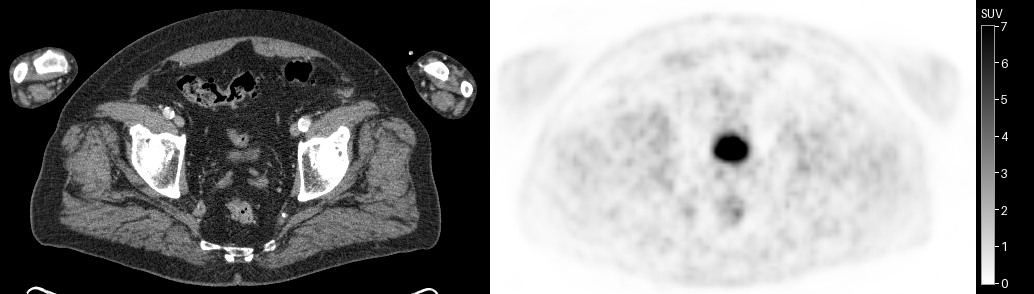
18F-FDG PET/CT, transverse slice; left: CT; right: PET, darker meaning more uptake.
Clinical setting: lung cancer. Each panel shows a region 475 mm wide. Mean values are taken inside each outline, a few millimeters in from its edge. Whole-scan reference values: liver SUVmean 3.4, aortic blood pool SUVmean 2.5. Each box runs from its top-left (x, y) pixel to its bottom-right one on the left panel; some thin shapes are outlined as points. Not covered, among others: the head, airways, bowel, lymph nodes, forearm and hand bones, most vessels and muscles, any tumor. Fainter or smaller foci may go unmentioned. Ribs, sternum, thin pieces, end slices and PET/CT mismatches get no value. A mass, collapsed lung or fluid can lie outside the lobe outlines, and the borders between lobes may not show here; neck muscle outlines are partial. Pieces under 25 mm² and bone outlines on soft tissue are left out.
The slice passes through the pelvis.
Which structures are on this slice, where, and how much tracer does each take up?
On this slice:
Urinary bladder: (250, 148) to (259, 157) and (230, 152) to (237, 158)
Left external iliac or femoral artery: (297, 118) to (310, 131)
Right external iliac or femoral artery: (163, 107) to (173, 117)
Left external iliac or femoral vein: (290, 124) to (299, 136)
Right external iliac or femoral vein: (174, 115) to (184, 126)
Left gluteus maximus: (268, 204) to (412, 263); SUVmean about 0.8
Right gluteus maximus: (65, 201) to (201, 260); SUVmean about 0.7
Left gluteus medius: (353, 137) to (407, 208); SUVmean about 1.1
Right gluteus medius: (68, 143) to (119, 200); SUVmean about 1.0
Left gluteus minimus: outline (364, 127) (369, 127) (373, 133) (369, 159) (346, 191) (333, 194) (350, 166) (359, 145) (360, 130); SUVmean about 1.1
Right gluteus minimus: outline (105, 129) (115, 135) (122, 156) (147, 188) (133, 185) (111, 162) (102, 145); SUVmean about 1.1
Left iliopsoas: (308, 104) to (367, 136); SUVmean about 0.9
Right iliopsoas: (114, 104) to (172, 132); SUVmean about 1.2
Left ilium and acetabulum: (299, 126) to (349, 200); SUVmean about 1.3
Right ilium and acetabulum: (130, 124) to (184, 197); SUVmean about 1.3
Sacrum: (200, 241) to (253, 260) and (265, 240) to (275, 249)
Increased uptake in or close to the urinary bladder lies at (224, 135) to (257, 161); peak over SUV 7, where the scale ends.